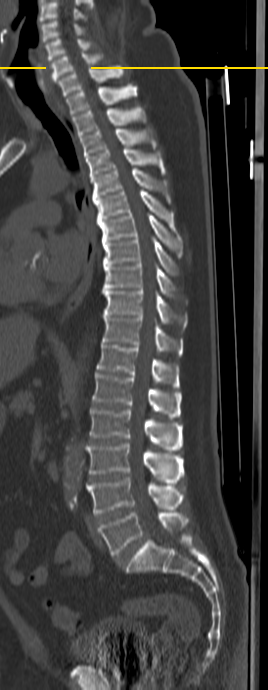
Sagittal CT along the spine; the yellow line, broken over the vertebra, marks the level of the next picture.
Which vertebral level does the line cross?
Level: C6.
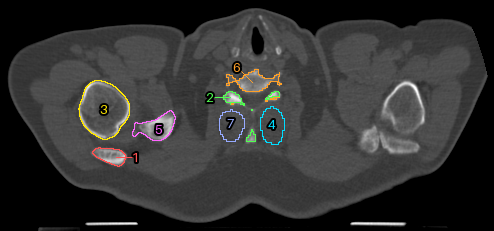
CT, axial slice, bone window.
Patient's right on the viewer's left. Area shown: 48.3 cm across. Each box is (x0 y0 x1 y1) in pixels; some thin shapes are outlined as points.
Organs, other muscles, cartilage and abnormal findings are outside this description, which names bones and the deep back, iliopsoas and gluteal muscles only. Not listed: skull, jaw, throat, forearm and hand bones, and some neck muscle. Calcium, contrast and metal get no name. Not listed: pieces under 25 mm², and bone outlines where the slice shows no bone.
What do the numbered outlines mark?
1: right scapula
2: C7 vertebra
3: right humerus
4: left deep back muscles (part)
5: right clavicle
6: C6 vertebra
7: right deep back muscles (part)
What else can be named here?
Left clavicle: (357 126 379 152)
Left humerus: (379 80 425 137)
Left scapula: (377 124 418 154)